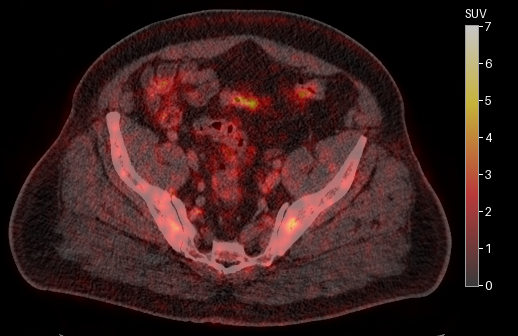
PET/CT with FDG, transverse slice; fused image.
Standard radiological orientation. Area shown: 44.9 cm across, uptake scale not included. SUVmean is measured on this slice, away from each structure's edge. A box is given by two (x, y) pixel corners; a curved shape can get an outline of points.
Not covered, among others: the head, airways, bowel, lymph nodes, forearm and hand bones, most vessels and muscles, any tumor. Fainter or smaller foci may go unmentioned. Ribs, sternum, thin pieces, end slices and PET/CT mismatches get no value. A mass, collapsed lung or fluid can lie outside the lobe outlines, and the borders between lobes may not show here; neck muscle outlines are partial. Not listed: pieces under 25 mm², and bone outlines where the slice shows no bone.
Pelvic level.
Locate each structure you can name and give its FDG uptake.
[{"structure": "left iliac artery", "location": "(273, 160)-(279, 168)"}, {"structure": "right iliac artery", "location": "(167, 131)-(176, 139)"}, {"structure": "left iliac vein", "location": "(265, 171)-(279, 187)"}, {"structure": "right iliac vein", "location": "(187, 151)-(198, 168)"}, {"structure": "right deep back muscles", "location": "(204, 266)-(213, 273)"}, {"structure": "left gluteus maximus", "location": "(267, 240)-(404, 301)", "uptake": "SUVmean 0.4"}, {"structure": "right gluteus maximus", "location": "(60, 215)-(189, 296)", "uptake": "SUVmean 0.5"}, {"structure": "left gluteus medius", "location": "(310, 160)-(409, 248)", "uptake": "SUVmean 0.6"}, {"structure": "right gluteus medius", "location": "(63, 137)-(156, 234)", "uptake": "SUVmean 0.7"}, {"structure": "left gluteus minimus", "location": "outline (367, 148) (375, 149) (381, 159) (366, 187) (346, 207) (327, 213) (328, 206) (340, 199) (353, 184) (362, 152)", "uptake": "SUVmean 1.0"}, {"structure": "right gluteus minimus", "location": "outline (100, 126) (106, 132) (110, 161) (116, 173) (138, 195) (142, 207) (137, 207) (105, 178) (94, 142) (94, 131)", "uptake": "SUVmean 0.8"}, {"structure": "left iliopsoas", "location": "(280, 129)-(358, 196)", "uptake": "SUVmean 0.8"}, {"structure": "right iliopsoas", "location": "(122, 122)-(184, 188)", "uptake": "SUVmean 0.9"}, {"structure": "left ilium", "location": "outline (362, 135) (366, 142) (349, 188) (320, 211) (280, 255) (277, 234) (287, 209) (305, 195) (323, 188) (353, 153)", "uptake": "SUVmean 1.9"}, {"structure": "right ilium", "location": "outline (108, 112) (118, 112) (119, 131) (133, 167) (173, 200) (183, 232) (176, 250) (163, 236) (147, 202) (123, 181) (114, 167)", "uptake": "SUVmean 1.9"}, {"structure": "sacrum", "location": "outline (176, 200) (183, 203) (187, 221) (195, 229) (192, 241) (200, 254) (212, 251) (213, 242) (236, 243) (248, 257) (263, 254) (273, 236) (277, 214) (283, 209) (275, 231) (275, 256) (269, 265) (256, 262) (227, 273) (185, 256) (182, 251) (184, 225) (174, 204)", "uptake": "SUVmean 1.5"}]